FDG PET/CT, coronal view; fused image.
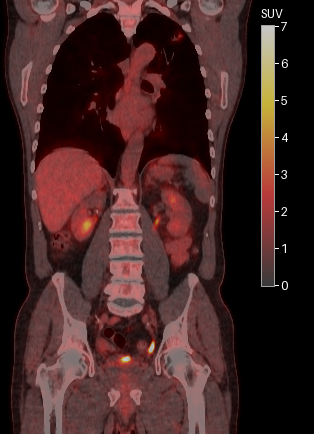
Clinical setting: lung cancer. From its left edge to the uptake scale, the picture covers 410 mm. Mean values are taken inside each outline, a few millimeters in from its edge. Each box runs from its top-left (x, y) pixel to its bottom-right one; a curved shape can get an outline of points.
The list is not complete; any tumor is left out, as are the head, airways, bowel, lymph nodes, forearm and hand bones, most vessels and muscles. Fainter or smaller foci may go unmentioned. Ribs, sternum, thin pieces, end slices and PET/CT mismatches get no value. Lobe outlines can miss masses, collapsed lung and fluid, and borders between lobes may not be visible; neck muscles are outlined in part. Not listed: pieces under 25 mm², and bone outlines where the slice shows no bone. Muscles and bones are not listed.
The plane lies in the middle of the trunk.
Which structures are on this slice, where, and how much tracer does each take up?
The left adrenal gland is at (146, 175) to (154, 184). The right adrenal gland is at (99, 178) to (106, 186). Urinary bladder (110, 355) to (137, 365): peak over SUV 7, where the scale ends. The left kidney is at (161, 191) to (191, 235). Right kidney: (71, 191) to (104, 240). Liver (35, 147) to (101, 232): SUVmean about 1.9. The left lower lobe is at (138, 105) to (210, 176), SUVmean about 0.5, well below the liver. Right lower lobe, (35, 73) to (123, 176), SUVmean about 0.5, well below the liver. The right middle lobe is at (43, 101) to (61, 113). Left upper lobe (133, 14) to (206, 137): SUVmean about 0.4, well below the liver. The right upper lobe is at (43, 12) to (128, 104), SUVmean about 0.4, well below the liver. Spleen, outline (169, 154) (190, 157) (198, 163) (208, 182) (209, 197) (206, 202) (201, 202) (196, 197) (194, 185) (183, 176) (186, 165) (182, 165) (179, 162) (159, 162) (160, 157) (168, 156), SUVmean about 0.9, below the liver. The stomach is at (150, 166) to (172, 181). Left atrium (113, 98) to (142, 127): SUVmean about 1.5, below the liver. Aorta (121, 133) to (142, 184) and (134, 45) to (154, 72): SUVmean about 1.3, below the liver. Left iliac vein: (148, 313) to (154, 324). Portal and splenic vein: (185, 182) to (188, 184). Pulmonary artery (148, 75) to (162, 86): SUVmean about 1.4, below the liver.
On PET there is increased uptake at (120, 357) to (129, 361), in or next to the urinary bladder (peak over SUV 7, where the scale ends). Increased uptake in or close to the right kidney lies at (84, 222) to (89, 228); peak SUV 4.4 in this picture.
There is also increased uptake at (148, 341) to (153, 352) (peak over SUV 7, where the scale ends), outside the named organs.